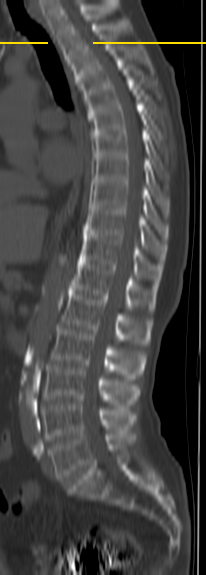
The yellow line on this side view shows where the following axial slice lies.
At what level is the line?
Level: T2.
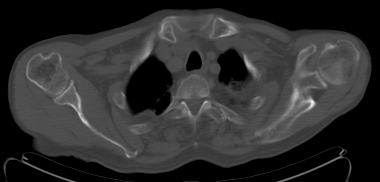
CT, axial slice, bone window.
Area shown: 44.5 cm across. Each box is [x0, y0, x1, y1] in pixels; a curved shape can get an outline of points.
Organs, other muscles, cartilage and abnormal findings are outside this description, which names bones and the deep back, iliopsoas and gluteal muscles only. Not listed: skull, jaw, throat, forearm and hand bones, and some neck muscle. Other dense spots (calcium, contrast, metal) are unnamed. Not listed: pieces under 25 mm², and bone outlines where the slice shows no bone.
Structures:
T2 vertebra: [177, 76, 209, 98] and [190, 112, 200, 122]
Part of T3: [200, 101, 224, 121] and [168, 102, 191, 119]
Left 1st rib: [244, 54, 259, 79]
Left 2nd rib: [250, 97, 262, 109]
Left 3rd rib: [212, 99, 239, 123]
Right 1st rib: outline 149,41 151,41 152,45 148,55 133,72 130,72 131,66 135,62 135,58 144,51
Right 2nd rib: [115, 92, 125, 108]
Right 3rd rib: [131, 123, 149, 133] and [164, 97, 177, 113]
Sternum: [166, 16, 183, 31] and [204, 15, 213, 27]
Left clavicle: [209, 17, 238, 37]
Right clavicle: [154, 21, 176, 41]
Left humerus: [318, 40, 358, 84]
Right humerus: [25, 52, 69, 96]
Left scapula: outline 310,45 315,50 306,58 304,64 308,70 317,70 326,85 310,90 316,104 301,115 283,137 265,142 256,131 266,127 286,107 293,91 292,76 299,54
Right scapula: outline 71,80 82,99 83,112 88,121 128,151 135,151 134,156 127,156 120,147 93,132 70,105 59,104 54,100
Left deep back muscles: [199, 118, 224, 140]
Right deep back muscles: [162, 119, 190, 144]